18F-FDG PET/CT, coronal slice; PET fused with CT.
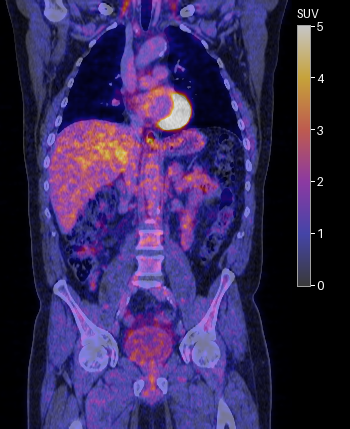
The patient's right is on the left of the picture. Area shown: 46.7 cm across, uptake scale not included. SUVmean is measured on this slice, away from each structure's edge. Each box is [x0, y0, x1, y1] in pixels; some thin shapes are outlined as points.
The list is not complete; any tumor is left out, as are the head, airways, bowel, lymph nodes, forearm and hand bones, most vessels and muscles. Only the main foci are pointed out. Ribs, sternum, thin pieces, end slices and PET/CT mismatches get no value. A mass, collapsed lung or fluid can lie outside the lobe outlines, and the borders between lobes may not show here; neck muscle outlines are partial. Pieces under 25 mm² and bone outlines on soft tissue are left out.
The plane lies in the middle of the trunk.
The left adrenal is at [166, 180, 168, 188]. Bladder [125, 326, 170, 362]: SUV up to 3.2 here. Liver, [48, 120, 126, 233] and [138, 146, 140, 153], mean SUV 2.5. Lower lobe of the left lung [182, 94, 239, 136] and [163, 131, 175, 136]: mean SUV 0.3. Lower lobe of the right lung [59, 109, 122, 130]: mean SUV 0.5. Middle lobe of the right lung, [65, 92, 123, 111], mean SUV 0.7. The upper lobe of the left lung is at [165, 26, 226, 111], mean SUV 0.5. Upper lobe of the right lung [69, 26, 124, 96]: mean SUV 0.5. Pancreas, [169, 163, 181, 179], mean SUV 1.8. The stomach with its contents is at [161, 131, 206, 156], mean SUV 1.9. Left lobe of the thyroid: [152, 0, 157, 8]. Right lobe of the thyroid: [137, 0, 140, 5]. Heart muscle, [163, 101, 189, 128], above the display maximum of SUV 5. Left atrium, [137, 88, 174, 121], mean SUV 2.2. Right atrium at [130, 112, 140, 121]. The left ventricle is at [166, 107, 176, 121]. The aorta is at [143, 154, 160, 214] and [135, 37, 165, 66], mean SUV 1.9. The left iliac artery is at [162, 287, 174, 302]. Left external iliac artery at [177, 320, 181, 323]. The right iliac artery is at [116, 294, 129, 317], mean SUV 1.6. Left iliac vein, [151, 287, 164, 301], mean SUV 1.5. Left external iliac vein at [176, 324, 183, 334]. Right iliac vein at [124, 283, 134, 293]. The right external iliac vein is at [112, 322, 118, 334]. IVC [123, 118, 143, 196]: mean SUV 2.2. Portal or splenic vein: [168, 170, 171, 175]. The pulmonary artery is at [138, 66, 167, 89], mean SUV 2.0. Left gluteus medius, [227, 283, 244, 342], mean SUV 1.0. Right gluteus medius [47, 307, 62, 351]: mean SUV 1.1. The left gluteus minimus is at [218, 298, 234, 347], mean SUV 1.0. The right gluteus minimus is at [60, 302, 75, 344], mean SUV 1.1. Left iliopsoas muscle, [166, 238, 219, 327] and [212, 377, 221, 387] and [221, 358, 226, 370], mean SUV 1.0. Right iliopsoas muscle, outline 127,236 131,238 131,267 123,288 122,297 115,307 111,325 105,331 98,327 74,301 71,297 71,290 84,300 97,303 104,270 111,260 118,256 121,245 and [76, 377, 89, 392], mean SUV 0.9. Left iliac bone and acetabulum, outline 223,268 228,268 233,274 233,278 218,303 214,328 215,338 213,340 202,340 193,349 191,347 187,352 189,361 183,361 179,349 183,337 201,321 214,301 220,286, mean SUV 1.2. Left pubis [157, 377, 167, 394]: mean SUV 1.0. Right iliac bone and acetabulum, outline 59,279 64,279 65,287 70,297 84,316 101,330 110,333 114,339 116,347 114,366 110,364 111,356 109,353 102,351 100,347 85,347 82,344 81,333 71,307 52,289, mean SUV 1.1. Right pubis, [134, 380, 142, 396], mean SUV 1.0. The left clavicle is at [180, 6, 193, 16], mean SUV 0.6. The right clavicle is at [99, 4, 111, 14], mean SUV 0.8. Left femur [191, 341, 219, 368] and [216, 397, 234, 428]: mean SUV 0.6. Right femur, [79, 343, 107, 372] and [68, 420, 81, 428], mean SUV 0.9. Right humerus, [44, 0, 65, 21], mean SUV 0.6. The vertebrae (parts of four levels) are at [144, 219, 154, 222] and [135, 230, 162, 248] and [135, 255, 163, 274] and [134, 281, 159, 287], mean SUV 1.9. Right ribs at [106, 22, 115, 29] and [88, 41, 95, 46] and [76, 58, 81, 65] and [68, 79, 72, 87] and [61, 97, 67, 106] and [55, 116, 60, 126] and [48, 133, 54, 145] and [43, 157, 48, 166] and [45, 180, 47, 188] and [45, 208, 49, 216]. Left ribs at [179, 24, 189, 33] and [201, 41, 207, 48] and [217, 58, 222, 66] and [224, 81, 228, 89] and [231, 101, 236, 110] and [238, 120, 243, 128] and [243, 139, 249, 149] and [246, 159, 250, 169] and [245, 182, 249, 190] and [244, 206, 248, 216] and [238, 232, 243, 237].
Focal uptake in the lower chest or upper abdomen, near the midline, at [148, 139, 151, 141]: SUV up to 4.4 here.